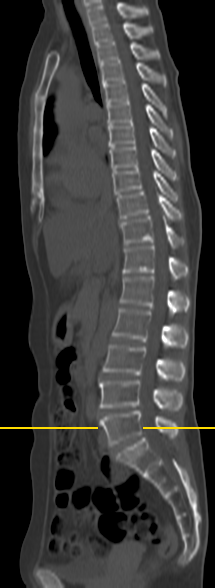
The yellow line on this side view shows where the following axial slice lies.
Level: L5.
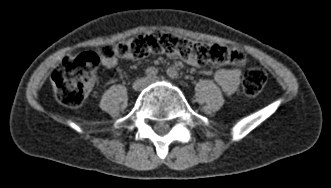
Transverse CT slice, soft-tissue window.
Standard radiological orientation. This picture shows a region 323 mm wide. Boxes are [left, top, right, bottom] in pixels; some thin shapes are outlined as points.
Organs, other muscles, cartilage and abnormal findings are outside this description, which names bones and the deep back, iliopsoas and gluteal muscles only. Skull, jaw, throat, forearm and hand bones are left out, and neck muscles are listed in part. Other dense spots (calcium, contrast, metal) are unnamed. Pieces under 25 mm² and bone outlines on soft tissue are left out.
Structures:
- L5 vertebra: outline 159,82 178,88 190,109 207,120 191,125 183,116 142,119 141,122 156,136 167,136 174,128 179,128 187,137 187,141 171,141 163,158 157,155 156,146 149,138 139,136 141,128 138,125 132,129 114,127 116,120 131,112 142,91
- Left ilium: outline 279,99 281,102 278,107 267,118 241,139 233,141 231,131 237,122
- Right ilium: [68, 122, 81, 132]
- Left deep back muscles: [170, 140, 222, 168]
- Right deep back muscles: [95, 135, 155, 168]
- Left psoas: [195, 80, 222, 111]
- Right psoas: [101, 84, 128, 113]